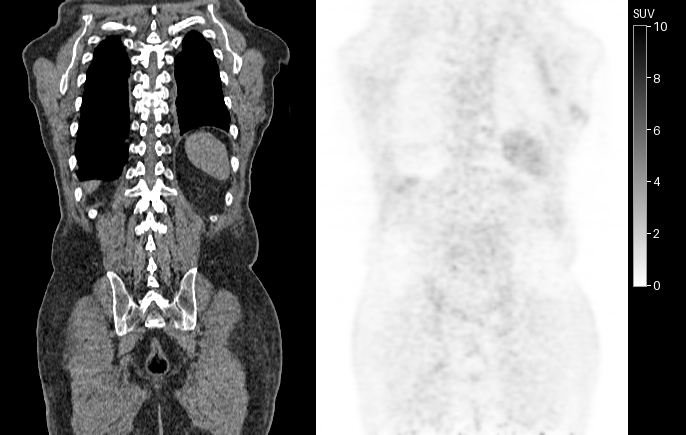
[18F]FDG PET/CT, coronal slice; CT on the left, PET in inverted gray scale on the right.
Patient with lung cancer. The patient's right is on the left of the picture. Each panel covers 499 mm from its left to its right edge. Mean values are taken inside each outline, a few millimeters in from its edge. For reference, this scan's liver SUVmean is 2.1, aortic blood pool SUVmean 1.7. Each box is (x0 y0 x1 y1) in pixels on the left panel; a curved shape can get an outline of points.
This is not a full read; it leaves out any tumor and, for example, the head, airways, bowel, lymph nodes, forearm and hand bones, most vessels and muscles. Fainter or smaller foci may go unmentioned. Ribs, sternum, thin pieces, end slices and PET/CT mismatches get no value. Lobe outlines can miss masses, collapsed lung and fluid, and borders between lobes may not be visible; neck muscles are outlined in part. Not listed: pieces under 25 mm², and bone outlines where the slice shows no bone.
The plane lies in the back part of the trunk.
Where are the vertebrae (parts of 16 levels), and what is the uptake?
At (151 6 155 14) and (150 21 155 29) and (131 26 135 35) and (168 26 174 35) and (147 32 160 42) and (134 41 152 55) and (154 41 171 55) and (158 54 163 68) and (142 56 147 66) and (142 75 148 89) and (154 75 161 89) and (139 92 163 106) and (141 107 149 121) and (153 109 161 121) and (140 124 146 136) and (155 126 161 136) and (137 141 144 155) and (155 141 163 155) and (135 161 142 175) and (156 161 163 173) and outline 158,178 164,186 175,189 175,194 158,195 158,211 156,211 150,198 143,209 141,194 136,196 126,194 127,189 132,189 142,180 150,195 and (133 199 141 213) and (159 201 165 213) and (141 212 160 231) and (161 223 166 231) and (134 225 140 233) and (145 234 154 250) and (147 257 156 273) and (147 276 158 286); SUVmean 1.3.
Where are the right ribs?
At (101 22 126 29) and (88 36 97 44) and (125 39 133 48) and (82 52 90 63) and (131 56 138 63) and (134 71 141 81) and (77 75 84 87) and (132 84 140 96) and (75 97 80 110) and (134 103 139 111) and (132 122 138 128) and (70 124 76 134) and (130 144 136 151) and (68 156 74 170) and (126 169 133 177) and (74 187 80 200) and (88 210 95 218).
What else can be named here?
Spleen: (184 131 229 179); SUVmean 2.2, similar to the liver
Left lower lobe: (175 30 229 134); SUVmean 0.6, well below the liver
Left gluteus medius: (195 274 214 308); SUVmean 0.8
Right scapula: outline 85,15 89,15 90,20 83,35 77,41 72,65 67,69 66,89 61,93 61,77 71,63 74,43 84,29 85,21 82,17
Sacrum: outline 148,291 157,292 164,300 167,300 168,304 171,304 173,298 175,298 175,306 184,317 185,329 176,327 172,317 161,310 155,299 150,299 142,316 134,322 131,329 123,333 124,319 131,314 131,302 139,307 139,300 142,300 and (145 313 164 325); SUVmean 1.1
Right upper lobe: (93 36 122 59)
Left scapula: outline 210,4 213,16 222,24 230,50 240,56 241,63 237,72 233,70 233,54 225,48 226,43 223,32 217,22 212,20 208,8; SUVmean 1.2
Left ilium: (176 266 196 329); SUVmean 1.4
Left deep back muscles: (157 206 196 282) and (157 6 175 36); SUVmean 1.4
Right gluteus maximus: (65 296 142 434); SUVmean 0.9
Left gluteus maximus: (182 291 245 434); SUVmean 0.8
Right lower lobe: (75 49 130 179); SUVmean 0.5, well below the liver
Right ilium: (107 272 130 335); SUVmean 1.7
Liver: (82 180 99 192)
Right deep back muscles: (105 216 144 290) and (128 7 150 38); SUVmean 1.0
Right gluteus medius: (94 276 111 308); SUVmean 0.8
Left ribs: (175 17 204 31) and (204 30 214 38) and (172 37 180 48) and (214 49 222 59) and (165 54 172 63) and (162 69 169 83) and (220 71 226 83) and (162 86 168 98) and (225 97 230 108) and (162 103 167 113) and (163 124 169 132) and (230 126 237 138) and (164 146 169 153) and (232 157 238 171) and (165 171 172 179) and (227 193 231 205) and (211 216 216 220)